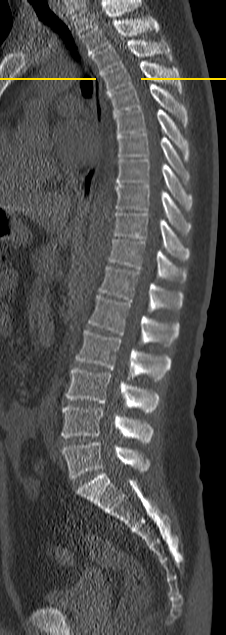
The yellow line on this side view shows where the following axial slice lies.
The line crosses the T4 vertebral body.
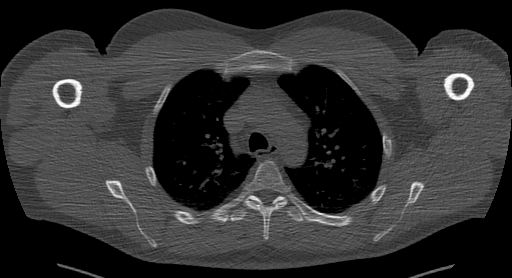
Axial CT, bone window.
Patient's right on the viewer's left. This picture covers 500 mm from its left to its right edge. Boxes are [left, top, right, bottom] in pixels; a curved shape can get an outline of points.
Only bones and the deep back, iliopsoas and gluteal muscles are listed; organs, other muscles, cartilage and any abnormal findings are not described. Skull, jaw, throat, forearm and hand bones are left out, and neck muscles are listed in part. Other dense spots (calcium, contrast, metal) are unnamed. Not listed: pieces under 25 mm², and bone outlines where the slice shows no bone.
T4 vertebra: [249, 161, 285, 192] and outline 246,201 263,208 271,208 280,202 285,202 283,206 270,213 267,238 263,237 263,215 257,209 249,207. The part of T5 is at [231, 208, 247, 221] and [286, 207, 302, 220] and [272, 196, 285, 203] and [248, 196, 260, 203]. Left 2nd rib: [335, 68, 359, 92]. Left 3rd rib: [383, 133, 391, 154]. Left 4th rib at [372, 184, 385, 203]. The left 5th rib is at outline 287,187 290,194 312,209 331,216 350,216 350,223 335,226 305,219 288,198. Right 2nd rib at [155, 84, 170, 110]. Right 3rd rib at [146, 165, 154, 184]. Right 4th rib at [174, 210, 197, 223]. The right 5th rib is at outline 245,187 248,190 246,195 242,201 230,209 227,220 206,221 207,216 232,202 244,191. Sternum at [224, 50, 292, 72]. Left humerus at [443, 72, 474, 100]. Right humerus at [52, 78, 82, 108]. Left scapula: outline 414,181 421,182 423,189 417,199 406,207 399,219 400,212 408,198 410,186 and [374, 225, 394, 240]. Right scapula at outline 109,179 119,180 135,210 139,226 154,240 156,243 154,246 139,230 130,207 108,190 106,181. Left deep back muscles at [272, 213, 308, 241]. Right deep back muscles: [224, 213, 260, 241].